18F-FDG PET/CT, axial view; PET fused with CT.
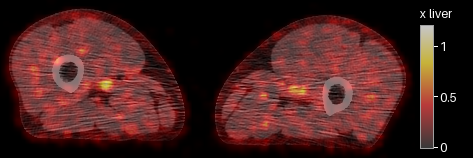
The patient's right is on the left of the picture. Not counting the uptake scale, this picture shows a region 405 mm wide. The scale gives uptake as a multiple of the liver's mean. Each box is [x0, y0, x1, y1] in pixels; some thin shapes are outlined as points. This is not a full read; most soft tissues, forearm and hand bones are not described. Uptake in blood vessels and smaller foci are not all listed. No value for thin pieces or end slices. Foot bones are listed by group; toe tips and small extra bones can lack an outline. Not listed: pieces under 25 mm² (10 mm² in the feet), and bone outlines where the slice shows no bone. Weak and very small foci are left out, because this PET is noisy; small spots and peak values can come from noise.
Thighs.
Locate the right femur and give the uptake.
At [52, 54, 83, 92]; mean uptake 0.1 times the liver's.
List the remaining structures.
Left femur: [322, 76, 352, 115]; mean uptake 0.1 times the liver's